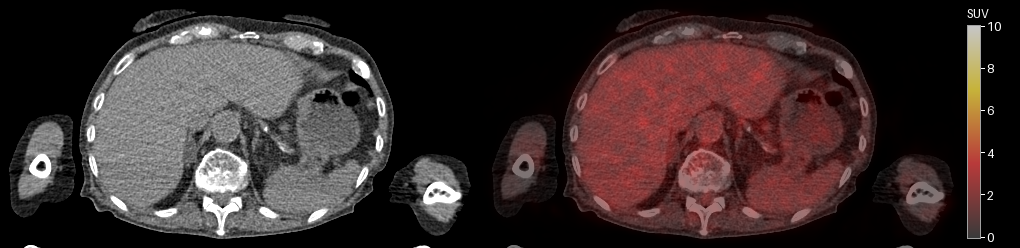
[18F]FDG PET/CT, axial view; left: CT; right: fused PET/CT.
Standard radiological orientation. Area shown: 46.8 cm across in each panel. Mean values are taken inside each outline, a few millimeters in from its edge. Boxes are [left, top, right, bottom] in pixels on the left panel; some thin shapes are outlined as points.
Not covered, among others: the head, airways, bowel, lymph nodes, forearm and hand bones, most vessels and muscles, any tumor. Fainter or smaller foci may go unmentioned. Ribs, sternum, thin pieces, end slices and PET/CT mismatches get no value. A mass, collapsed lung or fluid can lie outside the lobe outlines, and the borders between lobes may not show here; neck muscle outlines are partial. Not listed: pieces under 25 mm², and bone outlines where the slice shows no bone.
The slice passes through the abdomen.
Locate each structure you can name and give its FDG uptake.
| Structure | Location | Uptake |
|---|---|---|
| left adrenal gland | [251, 126, 261, 150] | - |
| right adrenal gland | [185, 131, 193, 150] | - |
| liver | [94, 42, 303, 205] | SUVmean 2.1 |
| left upper lobe | [353, 74, 366, 84] | - |
| spleen | [264, 162, 358, 212] | SUVmean 1.8 |
| stomach | [296, 88, 360, 158] | SUVmean 1.4 |
| aorta | [213, 112, 240, 141] | SUVmean 2.1 |
| inferior vena cava | [185, 109, 209, 130] | SUVmean 2.3 |
| portal and splenic vein | [310, 162, 321, 171] | - |
| left deep back muscles | [228, 209, 273, 230] | SUVmean 1.0 |
| right deep back muscles | [174, 208, 215, 228] | SUVmean 1.1 |
| left humerus | [423, 181, 460, 204] | SUVmean 0.4 |
| right humerus | [30, 154, 50, 178] | SUVmean 0.4 |
| sternum | [240, 32, 257, 37] | - |
| vertebrae (parts of two levels) | [196, 148, 246, 190] and [204, 196, 212, 208] and [233, 197, 241, 207] and outline 211,203 221,208 233,203 238,208 224,217 223,235 217,233 219,223 216,214 207,210 | SUVmean 1.9 |
| right ribs | [114, 56, 132, 73] and [94, 92, 103, 108] and [88, 125, 93, 141] and [90, 156, 96, 175] and [111, 196, 126, 210] and [154, 209, 175, 216] | - |
| left ribs | [359, 63, 367, 78] and [378, 97, 384, 115] and [376, 136, 383, 150] and [358, 168, 367, 185] and [259, 207, 276, 218] and [308, 209, 327, 221] | - |